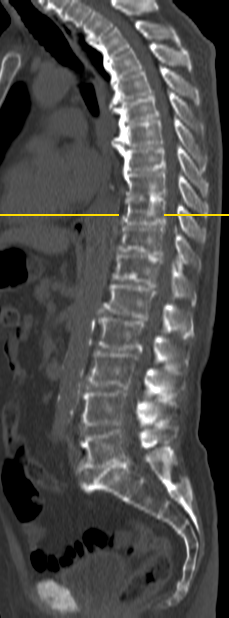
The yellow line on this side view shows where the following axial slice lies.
The line crosses the T10 vertebral body.
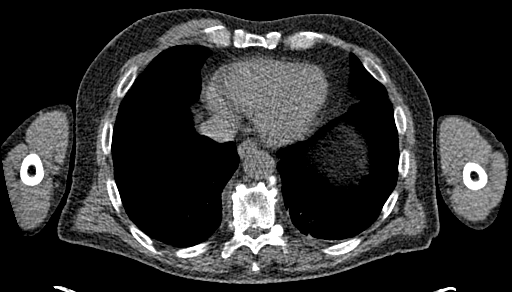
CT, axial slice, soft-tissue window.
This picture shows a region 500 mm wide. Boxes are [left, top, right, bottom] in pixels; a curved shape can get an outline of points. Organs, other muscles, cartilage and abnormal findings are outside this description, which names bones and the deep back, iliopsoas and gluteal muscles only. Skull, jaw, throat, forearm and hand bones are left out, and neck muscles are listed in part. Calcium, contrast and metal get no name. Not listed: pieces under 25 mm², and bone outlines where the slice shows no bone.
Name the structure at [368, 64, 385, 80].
Left rib 6.
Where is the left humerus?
At [463, 162, 486, 189].
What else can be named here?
Right rib 6: [118, 67, 136, 94]
Sternum: [238, 32, 269, 47]
Left rib 10: [324, 238, 360, 254]
Right humerus: [21, 153, 43, 185]
Right paraspinal muscles: [198, 249, 250, 269]
Right rib 9: [131, 226, 154, 251]
Right rib 7: [101, 123, 111, 152]
Right rib 10: [177, 245, 204, 257]
Left rib 8: [398, 150, 408, 175]
Left rib 7: [394, 107, 405, 131]
Left paraspinal muscles: [261, 247, 313, 266]
Left rib 9: [383, 192, 397, 217]
T10: [221, 183, 287, 257]
Right rib 8: [107, 178, 119, 209]